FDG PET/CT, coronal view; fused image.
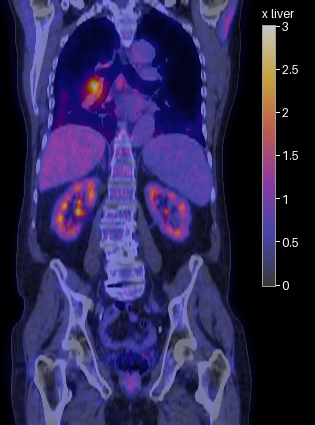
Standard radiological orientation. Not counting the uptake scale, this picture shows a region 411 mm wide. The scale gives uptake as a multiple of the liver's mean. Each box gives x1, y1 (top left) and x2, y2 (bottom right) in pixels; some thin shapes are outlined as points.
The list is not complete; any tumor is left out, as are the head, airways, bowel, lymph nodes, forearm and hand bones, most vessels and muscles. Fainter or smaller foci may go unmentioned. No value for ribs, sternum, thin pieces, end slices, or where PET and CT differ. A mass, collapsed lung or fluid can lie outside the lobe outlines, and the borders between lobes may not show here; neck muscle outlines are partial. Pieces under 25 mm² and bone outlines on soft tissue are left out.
The plane lies in the back part of the trunk.
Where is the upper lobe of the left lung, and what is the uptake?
At x1=136 y1=9 x2=200 y2=102; about 0.2 x liver.
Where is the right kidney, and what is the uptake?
Outline 83,178 99,178 101,183 104,184 103,193 98,194 93,205 88,205 82,190 71,194 71,199 67,200 64,209 64,230 71,231 74,225 80,225 80,233 74,237 74,240 62,240 62,237 55,230 51,230 52,212 55,203 68,190 71,184 74,184 75,181 82,181; about 1.3 x liver.
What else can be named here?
Vertebrae (parts of 12 levels): x1=97 y1=0 x2=137 y2=15 and x1=114 y1=12 x2=135 y2=27 and x1=119 y1=31 x2=133 y2=43 and x1=125 y1=44 x2=128 y2=46 and x1=116 y1=128 x2=128 y2=143 and x1=112 y1=144 x2=133 y2=161 and x1=109 y1=166 x2=134 y2=180 and x1=106 y1=184 x2=134 y2=202 and x1=101 y1=206 x2=134 y2=224 and x1=100 y1=225 x2=133 y2=246 and x1=105 y1=244 x2=137 y2=265 and x1=106 y1=262 x2=143 y2=283; about 0.7 x liver
Lower lobe of the right lung: x1=53 y1=87 x2=114 y2=140; about 0.7 x liver
Right iliac bone, acetabulum and ischium: outline 52,259 59,259 61,262 66,272 66,283 70,290 74,291 75,294 82,294 87,300 88,308 84,319 85,333 93,350 97,371 107,386 110,387 110,396 107,399 101,396 96,386 89,383 85,372 77,365 73,353 68,352 62,346 69,324 70,303 62,290 56,272 51,268 50,262; about 0.3 x liver
Left gluteus medius: x1=196 y1=269 x2=230 y2=346; about 0.3 x liver
Left gluteus minimus: outline 190,297 195,297 195,321 208,346 201,346 198,343 190,327 187,318 187,303
Right femur: x1=34 y1=350 x2=77 y2=424; about 0.3 x liver
Left psoas muscle: x1=138 y1=209 x2=159 y2=271; about 0.3 x liver
Left humerus: x1=199 y1=0 x2=227 y2=11; about 0.1 x liver
Right humerus: x1=29 y1=0 x2=51 y2=11; about 0.1 x liver
Left scapula: x1=200 y1=9 x2=219 y2=27; about 0.2 x liver
Right ribs: outline 92,6 101,6 100,11 97,11 96,15 92,15 91,18 87,18 86,21 82,21 81,24 78,24 78,19 80,19 81,16 85,16 86,12 89,12 and x1=109 y1=16 x2=112 y2=21 and x1=61 y1=37 x2=66 y2=46 and x1=53 y1=59 x2=57 y2=68 and x1=49 y1=75 x2=53 y2=83 and x1=48 y1=87 x2=52 y2=96 and x1=49 y1=100 x2=53 y2=108 and x1=48 y1=116 x2=51 y2=127 and x1=42 y1=134 x2=45 y2=146 and x1=36 y1=159 x2=39 y2=171 and x1=34 y1=191 x2=36 y2=202 and x1=32 y1=222 x2=34 y2=227
Left iliacus muscle: x1=167 y1=272 x2=188 y2=296
Spleen: x1=142 y1=134 x2=211 y2=205; about 0.7 x liver
Right gluteus medius: x1=25 y1=269 x2=58 y2=361; about 0.3 x liver
Left atrium: x1=129 y1=103 x2=133 y2=105
Left iliac bone, acetabulum and ischium: outline 191,256 200,256 202,259 202,265 186,303 186,318 196,346 185,353 185,361 176,369 172,383 162,399 151,399 149,396 150,387 160,377 165,347 171,330 168,306 171,300 174,297 179,297 190,283 192,277 189,268; about 0.3 x liver
Right clavicle: x1=70 y1=0 x2=82 y2=8
Right psoas muscle: x1=84 y1=209 x2=101 y2=274; about 0.3 x liver
Upper lobe of the right lung: x1=55 y1=19 x2=117 y2=99; about 0.4 x liver
Sacrum: x1=107 y1=284 x2=143 y2=299; about 0.6 x liver
Left kidney: x1=144 y1=181 x2=190 y2=240; about 1.2 x liver
Lower lobe of the left lung: x1=153 y1=97 x2=204 y2=146; about 0.5 x liver
Liver: x1=39 y1=125 x2=104 y2=190; mean uptake on this slice 1.0 times the whole liver's mean
Right scapula: outline 51,3 54,6 54,15 47,31 47,40 41,59 35,91 37,111 34,111 31,99 31,69 37,40 34,12 47,12 and x1=62 y1=0 x2=69 y2=8; about 0.4 x liver
Right adrenal: x1=98 y1=159 x2=104 y2=171
Right iliopsoas muscle: x1=70 y1=272 x2=87 y2=293
Pulmonary artery: x1=143 y1=69 x2=159 y2=80; about 0.7 x liver
Aorta: x1=131 y1=112 x2=154 y2=146 and x1=133 y1=41 x2=154 y2=61; about 0.7 x liver
Left ribs: outline 147,0 157,0 158,3 162,3 165,11 167,12 167,15 165,15 164,11 159,11 158,8 155,8 155,6 151,5 151,3 147,2 and x1=136 y1=12 x2=139 y2=18 and x1=182 y1=25 x2=191 y2=30 and x1=193 y1=37 x2=199 y2=46 and x1=199 y1=56 x2=204 y2=65 and x1=201 y1=72 x2=205 y2=80 and x1=201 y1=87 x2=205 y2=96 and x1=201 y1=103 x2=205 y2=118 and x1=202 y1=125 x2=205 y2=140 and x1=208 y1=153 x2=211 y2=168 and x1=212 y1=187 x2=214 y2=199 and x1=212 y1=225 x2=215 y2=227
Right gluteus minimus: outline 63,300 65,300 68,309 68,321 63,340 58,349 53,349 47,355 42,355 43,350 50,346 53,337 56,336
Left clavicle: x1=165 y1=0 x2=174 y2=5
Left femur: x1=177 y1=344 x2=229 y2=424; about 0.2 x liver
Left iliac vein: x1=150 y1=300 x2=158 y2=308
Increased uptake in or close to the left kidney lies at x1=176 y1=231 x2=178 y2=233; up to 2.0 x liver. On PET there is increased uptake at x1=59 y1=216 x2=61 y2=221, x1=63 y1=203 x2=66 y2=208 and x1=75 y1=200 x2=82 y2=215, in or next to the right kidney (brightest of these: up to 2.9 x liver).
Focal uptake in the right lung field, in or next to the lower lobe of the right lung, at x1=83 y1=78 x2=104 y2=102: peak above the display maximum of 3 x liver.